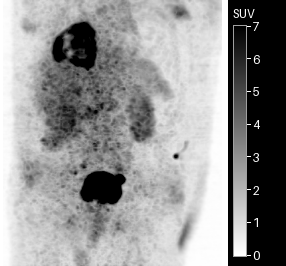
FDG PET maximum intensity projection (MIP), anterior view, shoulders to thighs, in inverted gray scale.
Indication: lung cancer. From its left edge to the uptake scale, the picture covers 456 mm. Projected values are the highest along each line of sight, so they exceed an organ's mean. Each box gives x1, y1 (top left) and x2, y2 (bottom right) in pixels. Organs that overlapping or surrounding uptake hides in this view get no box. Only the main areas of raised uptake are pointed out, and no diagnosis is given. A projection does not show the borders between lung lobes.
Spleen, x1=127 y1=58 x2=173 y2=101, projected value about SUV 2.7. The liver is at x1=32 y1=58 x2=131 y2=150, projected value about SUV 4.2. Right kidney, x1=51 y1=74 x2=85 y2=135, peak SUV 6.9 in this picture. The left kidney is at x1=123 y1=88 x2=156 y2=144, peak SUV 6.2 in this picture. Urinary bladder x1=78 y1=169 x2=126 y2=206: peak over SUV 7, where the scale ends.
Increased uptake in the chest, right of the midline covers x1=50 y1=20 x2=98 y2=70 (peak over SUV 7, where the scale ends). There is a focus of increased uptake over the liver (peak over SUV 7, where the scale ends), at x1=82 y1=104 x2=97 y2=113. Focal uptake over the liver, at x1=56 y1=135 x2=63 y2=139: peak SUV 5.7 in this picture. Focal uptake in the chest, left of the midline, at x1=175 y1=10 x2=184 y2=17: peak SUV 5.2 in this picture.
Further areas of uptake project over the abdomen or pelvis at x1=115 y1=167 x2=122 y2=171; peak SUV 5.7 in this picture.